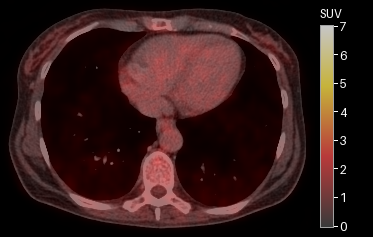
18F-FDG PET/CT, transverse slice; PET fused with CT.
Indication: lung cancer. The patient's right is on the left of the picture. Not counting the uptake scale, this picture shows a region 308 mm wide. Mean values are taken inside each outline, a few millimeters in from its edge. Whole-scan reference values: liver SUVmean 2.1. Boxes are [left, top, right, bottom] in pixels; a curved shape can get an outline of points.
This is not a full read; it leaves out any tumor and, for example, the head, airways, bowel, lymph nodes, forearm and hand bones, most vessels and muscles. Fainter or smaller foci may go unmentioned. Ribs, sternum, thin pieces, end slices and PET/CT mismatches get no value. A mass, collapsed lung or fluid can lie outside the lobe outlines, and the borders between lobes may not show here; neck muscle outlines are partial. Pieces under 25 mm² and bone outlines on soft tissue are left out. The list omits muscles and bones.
Chest.
[{"structure": "left lower lobe", "location": "[176, 91, 281, 204]", "uptake": "SUVmean 0.5, well below the liver"}, {"structure": "right lower lobe", "location": "[41, 81, 155, 200]", "uptake": "SUVmean 0.5, well below the liver"}, {"structure": "right middle lobe", "location": "[45, 28, 143, 90]", "uptake": "SUVmean 0.4, well below the liver"}, {"structure": "left upper lobe", "location": "[234, 39, 278, 93]", "uptake": "SUVmean 0.3, well below the liver"}, {"structure": "myocardium", "location": "outline 213,36 223,36 240,47 241,67 237,81 226,97 210,109 184,109 176,100 174,84 194,48", "uptake": "SUVmean 1.3, below the liver"}, {"structure": "right atrium", "location": "[118, 65, 167, 113]", "uptake": "SUVmean 1.3, below the liver"}, {"structure": "left ventricle", "location": "[190, 42, 235, 97]", "uptake": "SUVmean 1.2, below the liver"}, {"structure": "right ventricle", "location": "[134, 33, 213, 89]", "uptake": "SUVmean 1.2, below the liver"}, {"structure": "aorta", "location": "[159, 128, 183, 150]", "uptake": "SUVmean 1.3, below the liver"}, {"structure": "inferior vena cava", "location": "[138, 108, 161, 117]"}]